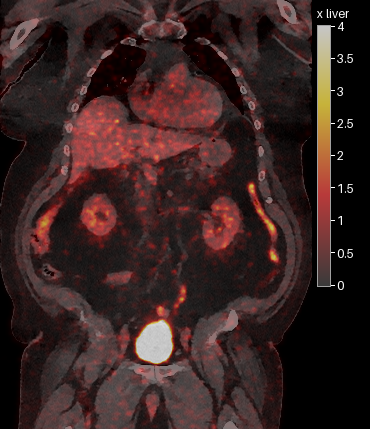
[18F]FDG PET/CT, coronal slice; PET fused with CT.
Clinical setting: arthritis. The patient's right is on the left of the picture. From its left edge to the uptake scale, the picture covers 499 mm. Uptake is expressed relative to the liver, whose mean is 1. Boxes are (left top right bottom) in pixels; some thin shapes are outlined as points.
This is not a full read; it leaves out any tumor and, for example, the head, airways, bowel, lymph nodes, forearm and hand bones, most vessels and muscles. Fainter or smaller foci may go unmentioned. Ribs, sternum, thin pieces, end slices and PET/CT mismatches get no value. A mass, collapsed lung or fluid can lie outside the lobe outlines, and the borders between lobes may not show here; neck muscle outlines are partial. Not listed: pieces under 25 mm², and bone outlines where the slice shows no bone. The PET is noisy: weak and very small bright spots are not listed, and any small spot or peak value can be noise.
The plane lies in the middle of the trunk.
Outlined structures:
Urinary bladder: (136 323 171 363); peak above 4 times the liver's mean, the top of the scale
Left kidney: (202 195 239 249); mean uptake 1.0 times the liver's
Right kidney: (80 193 116 235); mean uptake 1.1 times the liver's
Liver: (70 94 205 178); mean uptake on this slice 0.9 times the whole liver's mean
Right middle lobe: (84 69 134 102); mean uptake 0.2 times the liver's
Left upper lobe: outline 190,41 198,41 199,43 210,45 228,64 239,88 242,112 230,99 224,86 211,74 199,67 190,54 186,52 184,46; mean uptake 0.2 times the liver's
Right upper lobe: (96 44 144 70); mean uptake 0.2 times the liver's
Pancreas: (135 176 153 204) and (189 158 216 178); mean uptake 0.4 times the liver's
Stomach: (199 135 230 164); mean uptake 0.5 times the liver's
Myocardium: (172 78 223 128); mean uptake 0.6 times the liver's
Right atrium: (129 73 156 122); mean uptake 0.7 times the liver's
Left ventricle: (183 84 217 122); mean uptake 0.8 times the liver's
Right ventricle: (153 65 190 125); mean uptake 0.8 times the liver's
Left iliac artery: (185 328 190 335)
Right iliac artery: (119 324 126 339)
Left external iliac or femoral vein: (180 333 187 349)
Right external iliac or femoral vein: (119 334 128 358)
Portal and splenic vein: (143 166 156 179) and (186 173 193 178) and (126 146 132 149); mean uptake 0.8 times the liver's
Pulmonary artery: (178 64 184 65)
Left iliopsoas: (191 306 228 395); mean uptake 0.2 times the liver's
Right iliopsoas: (83 314 116 384); mean uptake 0.3 times the liver's
Left pubic bone: (155 364 181 379); mean uptake 0.3 times the liver's
Left ilium: (222 309 237 329) and (208 333 215 342); mean uptake 0.4 times the liver's
Right pubic bone: (130 364 153 378); mean uptake 0.6 times the liver's
Right ilium: (79 310 83 319)
Right clavicle: (143 13 148 18)
Left femur: (222 419 237 428)
Right femur: (63 424 73 428)
Left humerus: (277 0 295 22); mean uptake 0.4 times the liver's
Right humerus: (10 16 37 48); mean uptake 0.3 times the liver's
Right ribs: (120 38 132 43) and (100 51 111 58) and (87 69 95 77) and (80 86 86 94) and (71 104 78 110) and (65 123 71 132) and (63 145 68 155) and (61 166 67 174)
Left ribs: (196 38 209 43) and (218 51 226 58) and (232 69 238 77) and (240 85 246 93) and (249 101 254 109) and (254 120 259 129) and (259 146 262 155) and (259 171 263 180) and (266 198 271 203)
On PET there is increased uptake at (91 219 94 224), in or next to the right kidney (peak uptake 2.1 times the liver's mean).
There is increased uptake outside the named organs at (264 219 273 232), (41 218 47 227) and (271 251 275 259) (brightest of these: peak uptake 3.3 times the liver's mean).